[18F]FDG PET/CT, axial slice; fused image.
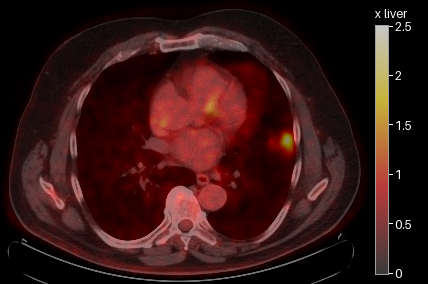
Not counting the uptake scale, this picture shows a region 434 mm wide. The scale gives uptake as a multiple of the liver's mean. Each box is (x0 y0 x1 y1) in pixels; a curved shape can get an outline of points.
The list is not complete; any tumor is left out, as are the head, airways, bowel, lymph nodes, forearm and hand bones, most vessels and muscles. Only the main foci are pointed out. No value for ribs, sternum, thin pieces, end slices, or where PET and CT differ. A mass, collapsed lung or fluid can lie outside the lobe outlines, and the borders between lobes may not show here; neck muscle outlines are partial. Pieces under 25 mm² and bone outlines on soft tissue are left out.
The slice passes through the chest.
[{"structure": "left lower lobe", "location": "(208 165 288 238)", "uptake": "mean uptake 0.3 times the liver's"}, {"structure": "right lower lobe", "location": "(78 152 195 240)", "uptake": "mean uptake 0.3 times the liver's"}, {"structure": "right middle lobe", "location": "(76 63 164 159)", "uptake": "mean uptake 0.3 times the liver's"}, {"structure": "left upper lobe", "location": "(212 52 293 186)", "uptake": "mean uptake 0.4 times the liver's away from the focus"}, {"structure": "right upper lobe", "location": "(125 54 175 70)"}, {"structure": "myocardium", "location": "(213 89 246 130)"}, {"structure": "left atrium", "location": "(173 132 218 166)", "uptake": "mean uptake 0.8 times the liver's"}, {"structure": "right atrium", "location": "(149 88 168 126)"}, {"structure": "right ventricle", "location": "(180 68 225 109)", "uptake": "mean uptake 0.8 times the liver's"}, {"structure": "aorta", "location": "(159 98 193 129) and (198 184 227 211)", "uptake": "mean uptake 0.8 times the liver's"}, {"structure": "left deep back muscles", "location": "(191 239 225 255)"}, {"structure": "right deep back muscles", "location": "(152 238 181 255)", "uptake": "mean uptake 0.3 times the liver's"}, {"structure": "left scapula", "location": "(308 179 326 199)"}, {"structure": "right scapula", "location": "outline 41,179 51,185 54,193 62,201 62,207 57,206 54,199 44,190 40,183"}, {"structure": "sternum", "location": "(160 35 198 51)"}, {"structure": "vertebrae (parts of two levels)", "location": "(156 187 215 244) and (181 235 189 245)"}, {"structure": "right ribs", "location": "(104 58 118 68) and (77 85 89 109) and (70 134 76 157) and (71 177 82 203) and outline 164,212 169,215 170,223 148,247 113,246 97,233 100,230 119,241 135,241 158,227 165,217"}, {"structure": "left ribs", "location": "(274 71 290 97) and (294 122 299 144) and (291 162 300 185) and outline 286,205 288,205 288,207 277,227 268,236 257,241 264,236 266,230 275,221 and (200 213 211 230)"}]
A focus of increased uptake lies at the edge of the left upper lobe, at (282 134 292 148); peak uptake 2.3 times the liver's mean.